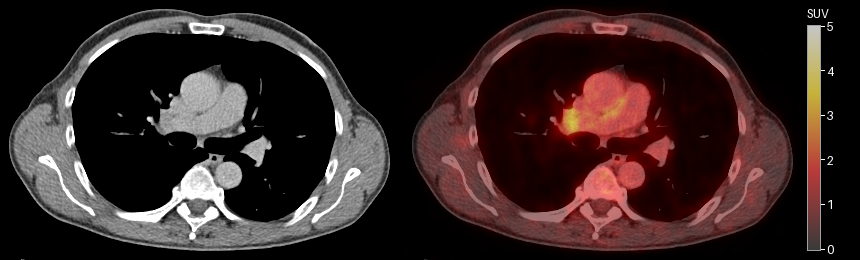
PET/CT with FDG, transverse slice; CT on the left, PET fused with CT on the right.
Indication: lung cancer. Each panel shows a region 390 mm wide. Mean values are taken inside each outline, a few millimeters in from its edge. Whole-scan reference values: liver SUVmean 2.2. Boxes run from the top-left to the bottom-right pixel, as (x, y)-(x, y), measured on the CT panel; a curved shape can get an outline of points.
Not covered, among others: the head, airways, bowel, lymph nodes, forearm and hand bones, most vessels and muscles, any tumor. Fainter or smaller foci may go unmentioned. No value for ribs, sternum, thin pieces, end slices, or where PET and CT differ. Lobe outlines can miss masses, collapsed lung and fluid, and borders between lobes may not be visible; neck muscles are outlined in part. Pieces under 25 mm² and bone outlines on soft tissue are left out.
The slice passes through the chest.
| Structure | Location | Uptake |
|---|---|---|
| left lower lobe | (225, 154)-(327, 221) | SUVmean 0.4, well below the liver |
| right lower lobe | (88, 148)-(207, 211) | SUVmean 0.4, well below the liver |
| left upper lobe | (213, 37)-(335, 160) | SUVmean 0.3, well below the liver |
| right upper lobe | (73, 34)-(219, 173) | SUVmean 0.4, well below the liver |
| aorta | (180, 72)-(218, 110) and (214, 161)-(241, 188) | SUVmean 1.7, below the liver |
| pulmonary artery | (168, 81)-(247, 133) and (250, 140)-(267, 159) | SUVmean 1.8, below the liver |
| left deep back muscles | (200, 222)-(239, 241) | SUVmean 0.8 |
| right deep back muscles | (156, 218)-(189, 237) | SUVmean 0.8 |
| left scapula | (313, 168)-(359, 221) | - |
| right scapula | outline (45, 155) (50, 156) (55, 163) (69, 193) (81, 204) (89, 207) (93, 213) (67, 195) (61, 185) (58, 173) (39, 160) (40, 157) | - |
| sternum | (189, 22)-(224, 34) | - |
| vertebrae (parts of two levels) | (180, 168)-(216, 201) and (177, 203)-(189, 214) and (205, 208)-(216, 214) and (179, 212)-(218, 230) | SUVmean 2.0 |
| right ribs | (90, 41)-(115, 62) and (65, 88)-(73, 107) and (66, 126)-(73, 147) and (76, 163)-(93, 194) and outline (176, 188) (180, 196) (179, 202) (156, 221) (131, 219) (119, 214) (135, 214) (158, 209) (171, 200) | - |
| left ribs | (302, 55)-(324, 77) and (334, 112)-(341, 133) and (325, 160)-(336, 184) and (287, 197)-(316, 225) and (216, 200)-(239, 220) | - |